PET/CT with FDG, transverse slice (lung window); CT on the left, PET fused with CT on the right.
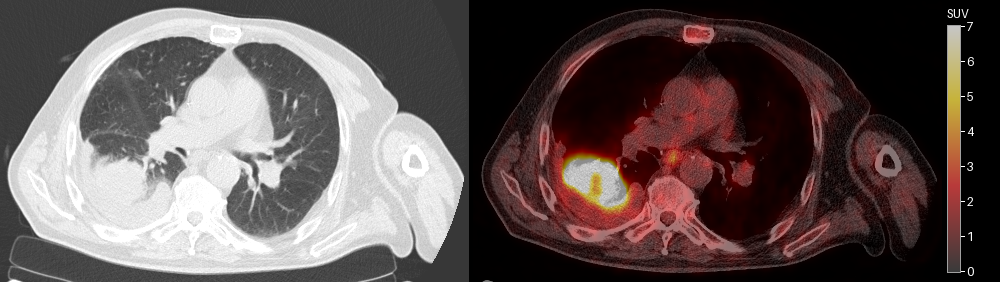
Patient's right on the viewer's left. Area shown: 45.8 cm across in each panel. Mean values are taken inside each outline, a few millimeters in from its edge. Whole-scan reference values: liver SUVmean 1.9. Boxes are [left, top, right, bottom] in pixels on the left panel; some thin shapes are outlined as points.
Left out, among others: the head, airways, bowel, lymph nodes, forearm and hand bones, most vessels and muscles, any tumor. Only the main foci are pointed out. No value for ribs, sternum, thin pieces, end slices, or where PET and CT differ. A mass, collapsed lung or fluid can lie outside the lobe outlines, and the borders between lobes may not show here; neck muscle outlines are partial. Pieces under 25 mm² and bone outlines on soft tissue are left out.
Thoracic level.
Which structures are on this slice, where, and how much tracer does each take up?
Structures:
Left lower lobe: [226, 170, 324, 238]; SUVmean 0.5, well below the liver
Right lower lobe: [83, 133, 148, 156] and [147, 151, 185, 189]; SUVmean 1.0, below the liver
Right middle lobe: [80, 104, 145, 136]; SUVmean 0.5, well below the liver
Left upper lobe: [234, 42, 339, 189]; SUVmean 0.3, well below the liver
Right upper lobe: [84, 37, 224, 138]; SUVmean 0.3, well below the liver
Aorta: [192, 77, 227, 115] and [206, 156, 239, 187]; SUVmean 1.2, below the liver
Pulmonary artery: [165, 77, 262, 146] and [265, 170, 279, 186]; SUVmean 1.3, below the liver
Left deep back muscles: [198, 236, 234, 258]; SUVmean 0.9
Right deep back muscles: [149, 233, 187, 253]; SUVmean 0.7
Left humerus: [402, 144, 427, 176]; SUVmean 0.5
Left scapula: outline 350,223 354,223 353,229 340,241 324,248 316,255 311,253 313,245; SUVmean 1.1
Right scapula: outline 30,171 45,182 51,200 61,210 71,215 72,219 60,214 35,189 29,177
Sternum: [210, 24, 240, 43]
Vertebrae (parts of two levels): outline 191,177 200,177 211,185 213,201 208,208 208,220 225,234 227,244 221,243 210,230 195,227 203,220 203,213 196,209 185,216 190,229 181,227 162,241 155,238 161,228 180,218 175,187 181,180 and [212, 190, 219, 199] and [189, 231, 199, 246]; SUVmean 1.7
Right ribs: outline 128,45 111,60 88,89 86,84 97,65 115,51 122,50 and [66, 124, 76, 164] and [66, 177, 82, 210] and outline 172,205 176,208 176,216 151,236 149,232 143,232 138,233 137,238 112,241 103,238 95,227 140,230 162,218
Left ribs: [338, 107, 348, 150] and [328, 174, 341, 204] and outline 223,202 223,218 267,250 233,245 211,217 212,211 and [294, 219, 319, 243]
Increased uptake in the chest, right of the midline, next to the right lower lobe covers [86, 151, 162, 216] (peak above SUV 7, the top of the scale). A focus of increased uptake lies in the chest, near the midline, next to the pulmonary artery, at [194, 149, 205, 165]; peak SUV 4.0 in this picture.